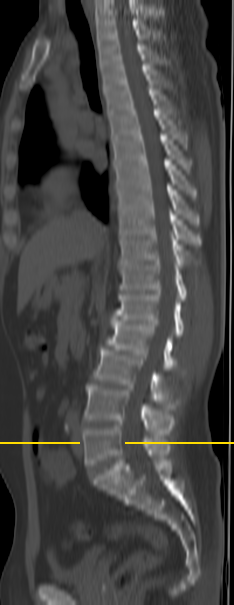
The yellow line on this side view shows where the following axial slice lies.
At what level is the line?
Level: L5.
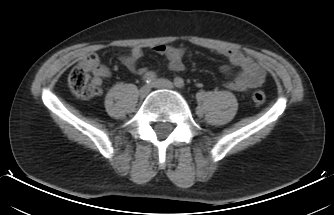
CT, axial slice, soft-tissue window.
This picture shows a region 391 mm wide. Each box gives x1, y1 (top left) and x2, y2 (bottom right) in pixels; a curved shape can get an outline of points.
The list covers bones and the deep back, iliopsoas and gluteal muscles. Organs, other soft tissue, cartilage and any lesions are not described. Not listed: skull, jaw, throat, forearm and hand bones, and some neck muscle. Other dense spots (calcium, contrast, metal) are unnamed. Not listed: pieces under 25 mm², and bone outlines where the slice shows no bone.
On this slice:
L5 vertebra: x1=125 y1=89 x2=201 y2=162
Left ilium: outline 280,99 285,100 285,105 274,120 237,142 220,159 214,160 212,150 222,138 258,120
Right ilium: outline 44,90 49,91 72,115 104,133 112,148 112,155 109,158 104,156 86,134 52,111 43,101
Left deep back muscles: x1=168 y1=147 x2=211 y2=185
Right deep back muscles: x1=114 y1=139 x2=157 y2=180
Left gluteus medius: outline 268,127 271,130 264,139 244,149 234,150 239,144
Right gluteus medius: outline 54,117 86,136 94,147 88,149 67,137 54,124 52,120
Left psoas: x1=196 y1=92 x2=234 y2=123
Right psoas: x1=105 y1=84 x2=138 y2=117
Right iliopsoas: x1=75 y1=112 x2=95 y2=123